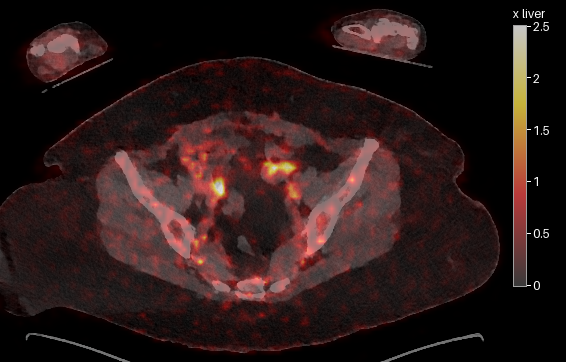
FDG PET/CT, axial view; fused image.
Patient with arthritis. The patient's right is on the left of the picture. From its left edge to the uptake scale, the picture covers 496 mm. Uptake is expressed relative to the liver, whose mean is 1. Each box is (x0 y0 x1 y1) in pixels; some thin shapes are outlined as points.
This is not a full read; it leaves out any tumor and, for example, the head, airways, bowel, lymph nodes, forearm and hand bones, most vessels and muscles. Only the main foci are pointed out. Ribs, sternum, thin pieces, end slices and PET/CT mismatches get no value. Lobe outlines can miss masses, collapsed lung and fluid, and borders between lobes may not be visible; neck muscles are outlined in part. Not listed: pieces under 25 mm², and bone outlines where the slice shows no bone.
The slice passes through the pelvis.
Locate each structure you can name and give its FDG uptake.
Outlined structures:
Right iliac artery: (189 173 197 182)
Left iliac vein: (288 183 300 202)
Right iliac vein: (194 180 205 193)
Left gluteus maximus: outline 385,223 390,223 394,232 384,250 308,289 292,289 292,283 306,271; mean uptake 0.2 times the liver's
Right gluteus maximus: outline 101,228 114,231 146,253 200,277 210,287 210,292 201,295 123,261 107,249 101,239; mean uptake 0.2 times the liver's
Left gluteus medius: (338 160 396 239); mean uptake 0.2 times the liver's
Right gluteus medius: outline 100,179 113,183 125,204 166,243 168,252 158,252 101,221 97,193; mean uptake 0.2 times the liver's
Left gluteus minimus: outline 374,154 382,157 376,179 367,195 345,212 345,205 360,187 366,166; mean uptake 0.2 times the liver's
Right gluteus minimus: outline 115,168 122,174 128,189 140,204 156,219 156,224 121,198 112,176; mean uptake 0.2 times the liver's
Left iliopsoas: (295 150 360 204); mean uptake 0.2 times the liver's
Right iliopsoas: (140 170 194 210); mean uptake 0.2 times the liver's
Left ilium: outline 370,138 375,139 377,146 367,161 360,186 341,207 329,237 310,252 308,222 313,208 331,198 347,181 365,141; mean uptake 0.5 times the liver's
Right ilium: outline 118,152 126,153 148,191 185,219 191,232 186,257 167,241 156,216 133,194 126,173 115,158; mean uptake 0.5 times the liver's
Sacrum: (212 279 287 300); mean uptake 0.4 times the liver's
There is increased uptake outside the named organs at (214 181 222 193) and (284 164 291 168) (highest among them: peak above 2.5 times the liver's mean, the top of the scale).